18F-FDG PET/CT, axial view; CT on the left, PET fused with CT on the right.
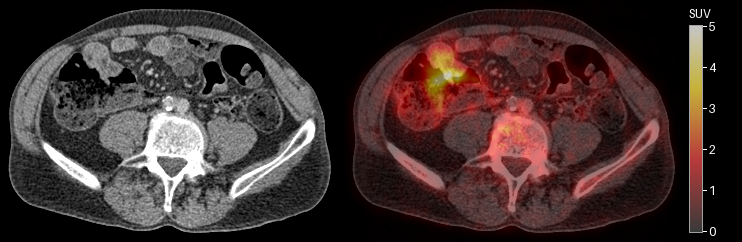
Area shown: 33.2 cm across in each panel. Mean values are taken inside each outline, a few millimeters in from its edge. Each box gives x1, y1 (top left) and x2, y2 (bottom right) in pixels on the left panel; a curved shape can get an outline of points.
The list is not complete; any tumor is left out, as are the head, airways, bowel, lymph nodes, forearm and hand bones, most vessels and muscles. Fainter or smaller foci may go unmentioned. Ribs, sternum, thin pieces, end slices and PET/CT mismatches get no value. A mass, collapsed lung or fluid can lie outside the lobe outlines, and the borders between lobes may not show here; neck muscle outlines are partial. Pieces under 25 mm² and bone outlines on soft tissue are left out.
Level of the iliac crests.
[{"structure": "left common iliac artery", "location": "x1=177 y1=99 x2=188 y2=112"}, {"structure": "right common iliac artery", "location": "x1=162 y1=96 x2=176 y2=109"}, {"structure": "left paraspinal muscles", "location": "x1=177 y1=187 x2=227 y2=224", "uptake": "mean SUV 0.4"}, {"structure": "right paraspinal muscles", "location": "x1=106 y1=176 x2=162 y2=221", "uptake": "mean SUV 0.4"}, {"structure": "left gluteus medius", "location": "outline 299,152 305,152 301,164 278,186 255,194 249,192 257,182", "uptake": "mean SUV 0.4"}, {"structure": "right gluteus medius", "location": "x1=52 y1=167 x2=70 y2=180"}, {"structure": "left psoas muscle", "location": "x1=209 y1=118 x2=253 y2=160", "uptake": "mean SUV 0.4"}, {"structure": "right psoas muscle", "location": "x1=100 y1=111 x2=145 y2=154", "uptake": "mean SUV 0.4"}, {"structure": "left iliac bone", "location": "outline 309,118 315,125 312,140 254,181 244,192 229,197 237,179 278,158", "uptake": "mean SUV 1.0"}, {"structure": "right iliac bone", "location": "outline 42,141 98,179 99,187 94,189 88,186 55,163 43,149", "uptake": "mean SUV 0.9"}, {"structure": "vertebra", "location": "outline 162,113 187,119 198,127 202,136 202,158 215,168 215,171 204,174 183,174 171,193 170,211 163,206 165,184 158,172 149,171 145,164 139,167 122,164 145,149 152,119", "uptake": "mean SUV 1.6"}]
Further areas of uptake in the abdomen or pelvis: x1=90 y1=71 x2=108 y2=83; peak above the display maximum of SUV 5.